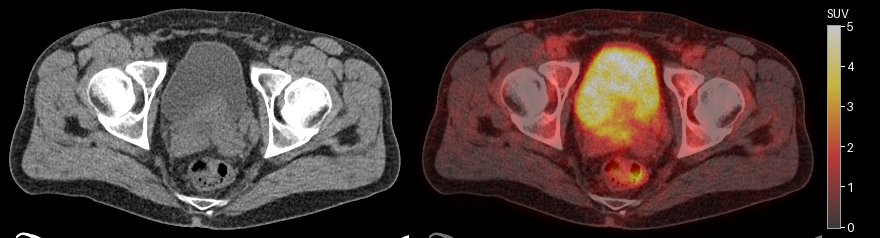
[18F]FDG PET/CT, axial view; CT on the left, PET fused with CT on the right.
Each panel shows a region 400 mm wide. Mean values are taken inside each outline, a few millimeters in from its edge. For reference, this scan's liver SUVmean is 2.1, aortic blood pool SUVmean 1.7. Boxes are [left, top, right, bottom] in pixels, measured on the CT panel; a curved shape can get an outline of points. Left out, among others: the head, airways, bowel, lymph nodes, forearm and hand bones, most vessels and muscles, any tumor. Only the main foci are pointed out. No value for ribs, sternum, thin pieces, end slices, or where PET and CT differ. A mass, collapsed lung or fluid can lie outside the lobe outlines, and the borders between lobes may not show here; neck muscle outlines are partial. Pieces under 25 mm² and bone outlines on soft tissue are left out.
Pelvis.
| Structure | Location | Uptake |
|---|---|---|
| urinary bladder | [162, 41, 245, 124] | peak above SUV 5, the top of the scale |
| left femoral artery | [281, 44, 292, 55] | - |
| right external iliac or femoral artery | [133, 36, 144, 46] | - |
| left femoral vein | [268, 50, 281, 65] | - |
| right external iliac or femoral vein | [142, 43, 154, 57] | - |
| left gluteus maximus | [235, 150, 381, 209] | SUVmean 0.5 |
| right gluteus maximus | [28, 140, 172, 205] | SUVmean 0.4 |
| left gluteus medius | [338, 109, 372, 152] | SUVmean 0.8 |
| right gluteus medius | [34, 80, 77, 143] | SUVmean 0.6 |
| left gluteus minimus | outline 347,90 351,90 354,101 351,119 340,131 325,139 325,133 344,106 | SUVmean 0.6 |
| right gluteus minimus | [67, 96, 97, 131] | SUVmean 0.7 |
| left iliopsoas | [287, 47, 327, 74] | SUVmean 0.7 |
| right iliopsoas | [90, 33, 133, 60] | SUVmean 0.5 |
| left hip bone around the acetabulum | outline 251,66 281,70 289,75 289,82 274,98 275,112 281,120 284,119 281,110 287,120 317,129 306,142 264,157 270,124 264,96 251,82 | SUVmean 1.3 |
| right ilium, acetabulum and superior pubic ramus | [101, 61, 166, 149] | SUVmean 1.2 |
| coccyx or lowest sacrum | [178, 195, 226, 209] | - |
| left femur | [281, 77, 331, 130] | SUVmean 0.5 |
| right femur | [87, 67, 135, 117] | SUVmean 0.5 |